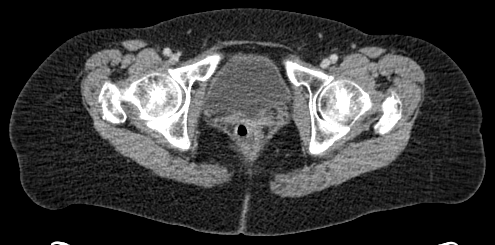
Axial CT, soft-tissue window.
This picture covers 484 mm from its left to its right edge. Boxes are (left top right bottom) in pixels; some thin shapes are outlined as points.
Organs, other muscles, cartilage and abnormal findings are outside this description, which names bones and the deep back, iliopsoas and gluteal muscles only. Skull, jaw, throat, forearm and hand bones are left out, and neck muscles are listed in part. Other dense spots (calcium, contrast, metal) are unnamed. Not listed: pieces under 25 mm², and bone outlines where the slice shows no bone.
Pelvic level.
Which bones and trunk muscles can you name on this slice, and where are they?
Anatomy:
- Left acetabulum, superior pubic ramus and ischium: outline 284,60 333,77 330,86 317,93 314,100 316,112 348,130 322,152 309,150 312,136 309,99 306,91 286,75
- Right acetabulum, superior pubic ramus and ischium: outline 214,53 222,56 216,69 191,88 185,122 190,144 187,149 181,149 149,126 147,119 170,114 183,98 183,87 175,83 169,70 196,64
- Left femur: (318 80 401 134)
- Right femur: (98 73 181 122)
- Left gluteus maximus: outline 398,131 405,134 404,144 384,163 302,195 283,196 275,190 275,177 280,174 319,164 368,140
- Right gluteus maximus: outline 100,122 145,137 166,153 192,164 220,168 225,171 225,180 206,186 155,172 115,149 101,135
- Right gluteus medius: (86 80 97 104)
- Left iliopsoas: (338 54 370 78)
- Right iliopsoas: (135 50 160 66)